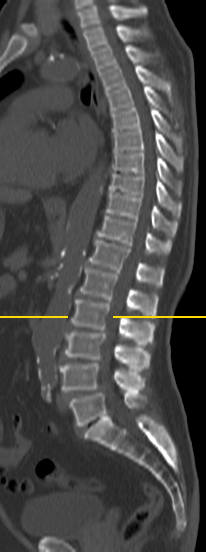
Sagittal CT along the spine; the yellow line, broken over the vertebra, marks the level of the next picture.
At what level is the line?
The line crosses the L2 vertebral body.
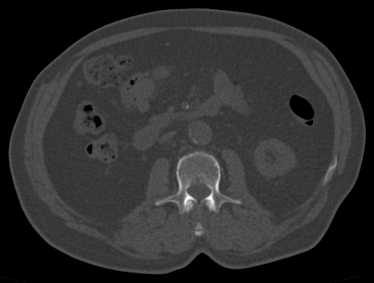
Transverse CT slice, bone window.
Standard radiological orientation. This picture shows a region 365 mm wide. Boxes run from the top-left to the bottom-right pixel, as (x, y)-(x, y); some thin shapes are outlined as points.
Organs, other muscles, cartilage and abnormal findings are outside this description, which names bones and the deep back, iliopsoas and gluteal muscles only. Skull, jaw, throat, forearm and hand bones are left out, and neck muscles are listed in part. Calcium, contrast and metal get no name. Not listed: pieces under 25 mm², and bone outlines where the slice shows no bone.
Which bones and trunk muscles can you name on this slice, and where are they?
Anatomy:
Part of L1: (187, 202)-(192, 210) and (207, 202)-(212, 208)
L2 vertebra: outline (196, 151) (206, 152) (217, 160) (220, 168) (218, 192) (240, 202) (224, 201) (216, 212) (209, 199) (201, 202) (212, 189) (203, 182) (195, 182) (187, 186) (186, 192) (197, 201) (187, 199) (183, 212) (179, 212) (174, 201) (156, 204) (158, 200) (178, 193) (176, 166) (181, 157)
Left 11th rib: (324, 162)-(335, 182)
Left deep back muscles: (207, 205)-(269, 250)
Right deep back muscles: (124, 206)-(194, 253)
Left psoas: (222, 151)-(246, 193)
Right psoas: (148, 159)-(169, 195)